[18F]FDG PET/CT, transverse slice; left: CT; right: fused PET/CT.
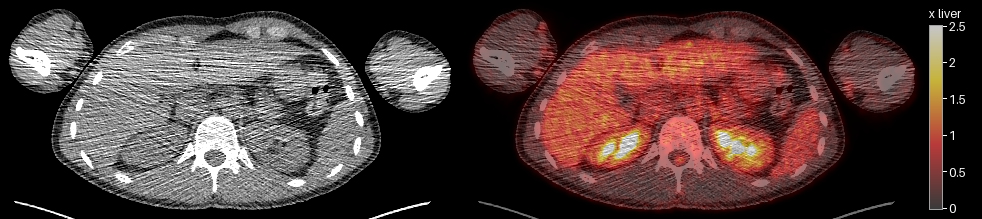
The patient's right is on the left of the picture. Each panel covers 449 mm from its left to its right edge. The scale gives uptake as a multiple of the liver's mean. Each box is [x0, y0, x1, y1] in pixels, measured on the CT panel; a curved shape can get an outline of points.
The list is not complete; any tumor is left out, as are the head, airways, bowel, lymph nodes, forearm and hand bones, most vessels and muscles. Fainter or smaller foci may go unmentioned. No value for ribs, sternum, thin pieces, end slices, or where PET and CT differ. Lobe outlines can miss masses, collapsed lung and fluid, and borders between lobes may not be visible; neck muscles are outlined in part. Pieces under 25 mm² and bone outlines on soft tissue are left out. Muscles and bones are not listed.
The slice passes through the abdomen.
Left adrenal gland at [247, 110, 260, 118]. The left kidney is at [247, 123, 307, 168], mean uptake 1.8 times the liver's. Right kidney [122, 125, 186, 167]: mean uptake 2.4 times the liver's. Liver [78, 42, 297, 167]: mean uptake on this slice 1.0 times the whole liver's mean. The pancreas is at [256, 93, 284, 119], mean uptake 0.7 times the liver's. The spleen is at [307, 103, 352, 176], mean uptake 0.8 times the liver's. Stomach, [270, 65, 307, 102], mean uptake 0.7 times the liver's. The aorta is at [221, 100, 240, 116], mean uptake 0.8 times the liver's. Inferior vena cava, [175, 99, 203, 121], mean uptake 0.7 times the liver's.
On PET there is increased uptake at [254, 132, 292, 156], in or next to the left kidney (peak over 2.5 x liver, where the scale ends). On PET there is increased uptake at [137, 142, 150, 156] and [151, 132, 173, 158], in or next to the right kidney (brightest of these: peak over 2.5 x liver, where the scale ends).